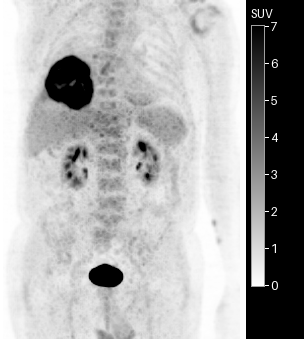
FDG PET maximum intensity projection (MIP), seen from the front, from the shoulders to the upper thighs; darker means more uptake.
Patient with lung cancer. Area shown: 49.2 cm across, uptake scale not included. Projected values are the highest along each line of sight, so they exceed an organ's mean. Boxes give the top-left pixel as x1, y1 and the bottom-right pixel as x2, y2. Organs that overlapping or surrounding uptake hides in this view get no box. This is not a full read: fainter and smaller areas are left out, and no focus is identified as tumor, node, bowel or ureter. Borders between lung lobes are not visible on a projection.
From top to bottom:
Liver: x1=25 y1=99 x2=144 y2=159; around SUV 2.4 as projected
Spleen: x1=133 y1=104 x2=190 y2=149; around SUV 2.3 as projected
Left kidney: x1=129 y1=137 x2=164 y2=191; peak above the display maximum of SUV 7
Right kidney: x1=56 y1=140 x2=94 y2=194; peak above the display maximum of SUV 7
Bladder: x1=88 y1=263 x2=124 y2=290; peak above the display maximum of SUV 7
An area of increased uptake lies in the chest, right of the midline, covering x1=39 y1=54 x2=96 y2=111; peak above the display maximum of SUV 7. Focal uptake in the chest, near the midline, at x1=99 y1=60 x2=111 y2=76: SUV up to 4.3 here. Focal uptake in the chest, near the midline, at x1=110 y1=37 x2=115 y2=41: SUV up to 3.5 here. There is a focus of increased uptake in the left arm or shoulder (SUV up to 3.3 here), at x1=191 y1=19 x2=202 y2=33.